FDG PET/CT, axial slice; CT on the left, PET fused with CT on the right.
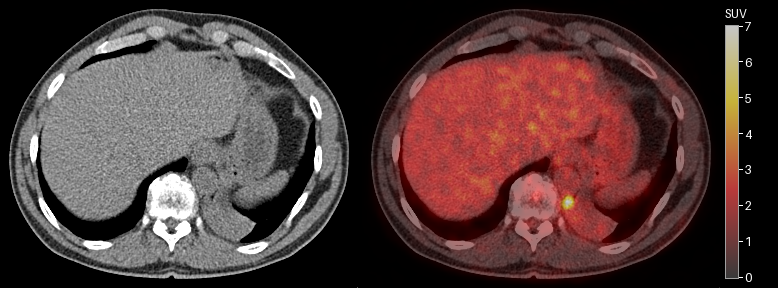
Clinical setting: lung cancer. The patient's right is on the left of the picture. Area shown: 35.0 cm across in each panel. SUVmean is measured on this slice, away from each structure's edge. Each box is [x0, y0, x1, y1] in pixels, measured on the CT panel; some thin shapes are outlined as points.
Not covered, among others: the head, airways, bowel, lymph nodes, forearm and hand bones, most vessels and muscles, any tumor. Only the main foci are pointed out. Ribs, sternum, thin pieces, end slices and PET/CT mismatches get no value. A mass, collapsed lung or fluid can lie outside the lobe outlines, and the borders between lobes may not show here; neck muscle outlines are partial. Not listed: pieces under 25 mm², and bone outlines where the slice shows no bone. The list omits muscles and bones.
Lower chest and upper abdomen.
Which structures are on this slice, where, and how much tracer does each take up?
The liver is at [40, 49, 247, 218], SUVmean 2.3. Left lower lobe outline 312,128 313,167 302,192 273,232 247,241 257,222 241,211 255,212 286,192 305,161: SUVmean 0.6, well below the liver. The right lower lobe is at outline 183,159 185,167 182,170 166,170 151,180 137,221 130,229 110,238 83,238 67,229 47,204 38,176 40,173 45,187 67,213 84,222 99,223 125,216 134,207 141,186 149,177, SUVmean 0.7, well below the liver. The right middle lobe is at [87, 42, 151, 62]. Spleen [237, 169, 288, 205]: SUVmean 1.4, below the liver. Stomach, [218, 91, 277, 185] and [212, 52, 233, 65], SUVmean 2.0, similar to the liver. Aorta, [192, 166, 217, 193], SUVmean 1.9, below the liver. Inferior vena cava at [160, 151, 179, 162].
Focal uptake in the lower chest or upper abdomen, left of the midline, next to the aorta, at [200, 196, 211, 208]: peak above SUV 7, the top of the scale.